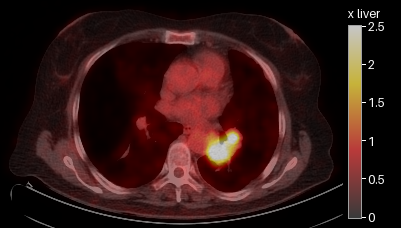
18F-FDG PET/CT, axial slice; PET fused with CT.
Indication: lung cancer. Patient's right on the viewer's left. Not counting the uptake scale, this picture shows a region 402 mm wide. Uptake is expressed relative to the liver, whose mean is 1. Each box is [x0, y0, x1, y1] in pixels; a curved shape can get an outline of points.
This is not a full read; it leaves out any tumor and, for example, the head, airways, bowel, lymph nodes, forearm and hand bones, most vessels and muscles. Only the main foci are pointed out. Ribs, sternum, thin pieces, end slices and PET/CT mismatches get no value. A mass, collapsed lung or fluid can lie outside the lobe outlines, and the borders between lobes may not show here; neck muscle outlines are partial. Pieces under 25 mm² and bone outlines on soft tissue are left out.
The slice passes through the chest.
Left lower lobe [197, 149, 269, 191]: mean uptake 0.3 times the liver's. The right lower lobe is at [100, 115, 181, 187], mean uptake 0.4 times the liver's. The right middle lobe is at [106, 48, 162, 120] and [101, 51, 108, 57], mean uptake 0.3 times the liver's. The left upper lobe is at [220, 50, 278, 155], mean uptake 0.3 times the liver's. The right upper lobe is at [122, 44, 182, 73]. The left atrium is at [175, 99, 210, 121], mean uptake 0.8 times the liver's. Aorta, [167, 64, 198, 91] and [188, 129, 209, 154], mean uptake 0.8 times the liver's. The junction of the right ventricular outflow tract and the main pulmonary artery is at [196, 53, 222, 86]. The left deep back muscles are at [182, 186, 206, 203], mean uptake 0.3 times the liver's. Right deep back muscles, [149, 185, 174, 200], mean uptake 0.3 times the liver's. Left scapula at [263, 158, 296, 187]. Right scapula: [64, 156, 101, 192]. Sternum: [166, 31, 193, 44]. The vertebrae (parts of two levels) are at [154, 144, 201, 191] and [176, 187, 180, 201]. Right ribs: [86, 47, 110, 69] and [73, 96, 78, 120] and [75, 136, 85, 158] and [160, 164, 167, 175] and outline 93,172 98,173 114,186 128,192 117,193 109,190 95,177. The left ribs are at [251, 54, 275, 84] and [279, 113, 284, 136] and [263, 157, 276, 178] and [216, 190, 248, 200].
A focus of increased uptake lies in the chest, left of the midline, next to the left lower lobe and the left upper lobe, at [207, 131, 239, 164]; peak over 2.5 x liver, where the scale ends.